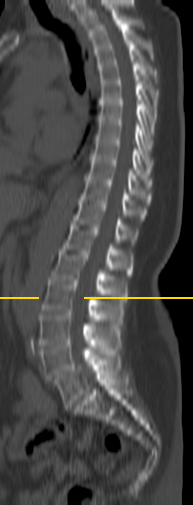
Sagittal CT along the spine; the yellow line, broken over the vertebra, marks the level of the next picture.
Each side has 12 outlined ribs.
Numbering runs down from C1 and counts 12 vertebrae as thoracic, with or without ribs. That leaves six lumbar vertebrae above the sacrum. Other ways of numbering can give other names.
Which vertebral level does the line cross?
The line crosses the L3 vertebral body.
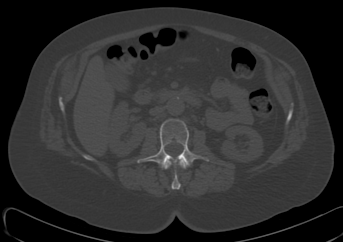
CT, axial slice, bone window.
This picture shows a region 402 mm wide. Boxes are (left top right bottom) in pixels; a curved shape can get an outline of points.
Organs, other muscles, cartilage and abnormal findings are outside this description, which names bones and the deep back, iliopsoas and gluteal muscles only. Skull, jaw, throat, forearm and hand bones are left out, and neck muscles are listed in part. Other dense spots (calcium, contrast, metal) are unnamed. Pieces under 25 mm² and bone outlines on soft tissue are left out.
Structures:
- Part of L2: (171 176 179 188) and (179 159 184 167) and (164 160 170 167)
- L3 vertebra: outline 169,119 180,120 185,124 188,150 207,158 207,161 196,158 187,165 182,158 175,161 168,158 163,167 152,160 138,162 160,150 160,128
- Left deep back muscles: (181 162 231 196)
- Right deep back muscles: (120 165 168 194)
- Left psoas: (192 130 209 153)
- Right psoas: (143 128 155 153)